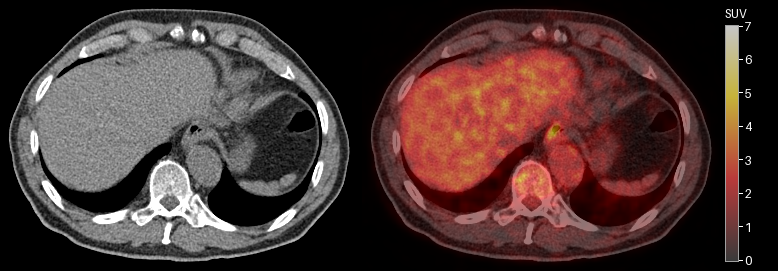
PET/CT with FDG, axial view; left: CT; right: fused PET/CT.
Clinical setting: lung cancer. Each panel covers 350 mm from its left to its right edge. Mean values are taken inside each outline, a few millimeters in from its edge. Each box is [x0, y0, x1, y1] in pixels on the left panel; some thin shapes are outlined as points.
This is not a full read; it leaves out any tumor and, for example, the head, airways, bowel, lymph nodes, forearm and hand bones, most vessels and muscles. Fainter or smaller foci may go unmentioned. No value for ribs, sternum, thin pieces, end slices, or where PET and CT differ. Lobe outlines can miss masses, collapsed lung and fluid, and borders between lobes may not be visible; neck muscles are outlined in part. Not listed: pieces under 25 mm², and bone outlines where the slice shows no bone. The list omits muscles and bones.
Level of the lung bases and upper abdomen.
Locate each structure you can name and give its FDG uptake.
Outlined structures:
- Liver: [39, 50, 214, 189]; SUVmean 2.9
- Left lower lobe: [208, 166, 314, 225] and [302, 95, 314, 108]; SUVmean 0.9
- Right lower lobe: outline 162,144 169,144 169,151 155,159 140,189 114,211 90,211 70,202 53,185 42,166 43,163 67,189 84,193 104,192 121,183 148,153; SUVmean 1.0
- Spleen: [242, 173, 295, 194]
- Stomach: [228, 139, 252, 171]
- Right ventricle: [225, 69, 252, 88]
- Aorta: [187, 146, 221, 188]; SUVmean 2.2
- Inferior vena cava: [148, 127, 169, 146]; SUVmean 2.2